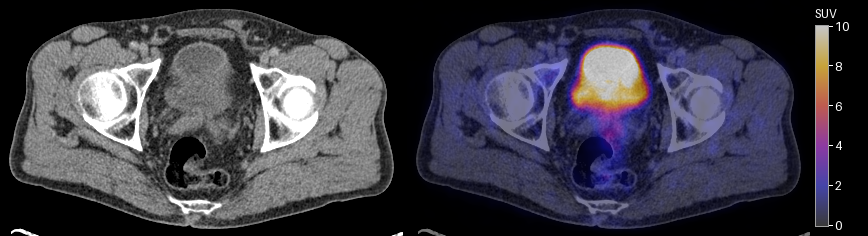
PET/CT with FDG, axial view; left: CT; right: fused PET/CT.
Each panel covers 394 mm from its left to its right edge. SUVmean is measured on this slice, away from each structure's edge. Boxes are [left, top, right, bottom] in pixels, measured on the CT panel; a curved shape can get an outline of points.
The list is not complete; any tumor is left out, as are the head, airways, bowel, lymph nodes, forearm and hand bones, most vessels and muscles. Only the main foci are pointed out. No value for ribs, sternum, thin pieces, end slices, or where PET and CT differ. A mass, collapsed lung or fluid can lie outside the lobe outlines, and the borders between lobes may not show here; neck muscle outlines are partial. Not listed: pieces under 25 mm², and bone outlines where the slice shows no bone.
Pelvic level.
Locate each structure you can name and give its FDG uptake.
[{"structure": "urinary bladder", "location": "[165, 43, 232, 111]", "uptake": "peak above SUV 10, the top of the scale"}, {"structure": "left external iliac or femoral artery", "location": "[270, 47, 278, 56]"}, {"structure": "right external iliac or femoral artery", "location": "[128, 41, 137, 48]"}, {"structure": "left external iliac or femoral vein", "location": "[259, 50, 269, 63]"}, {"structure": "right external iliac or femoral vein", "location": "[138, 43, 148, 54]"}, {"structure": "left gluteus maximus", "location": "[230, 146, 375, 214]", "uptake": "SUVmean 0.6"}, {"structure": "right gluteus maximus", "location": "[27, 138, 168, 211]", "uptake": "SUVmean 0.5"}, {"structure": "left gluteus medius", "location": "[321, 90, 375, 154]", "uptake": "SUVmean 0.8"}, {"structure": "right gluteus medius", "location": "[33, 81, 64, 142]", "uptake": "SUVmean 0.9"}, {"structure": "left gluteus minimus", "location": "outline 341,81 348,84 349,91 337,120 325,136 317,142 307,143", "uptake": "SUVmean 0.8"}, {"structure": "right gluteus minimus", "location": "[56, 97, 87, 131]", "uptake": "SUVmean 0.8"}, {"structure": "left iliopsoas", "location": "[275, 46, 328, 71]", "uptake": "SUVmean 0.8"}, {"structure": "right iliopsoas", "location": "[87, 38, 129, 63]", "uptake": "SUVmean 0.7"}, {"structure": "left hip bone around the acetabulum", "location": "[250, 64, 317, 151]", "uptake": "SUVmean 0.8"}, {"structure": "right hip bone around the acetabulum", "location": "[90, 58, 160, 149]", "uptake": "SUVmean 1.1"}, {"structure": "coccyx or lowest sacrum", "location": "[170, 197, 220, 213]", "uptake": "SUVmean 0.6"}, {"structure": "left femur", "location": "[284, 90, 313, 118]", "uptake": "SUVmean 0.6"}, {"structure": "right femur", "location": "[78, 70, 127, 121]", "uptake": "SUVmean 0.7"}]